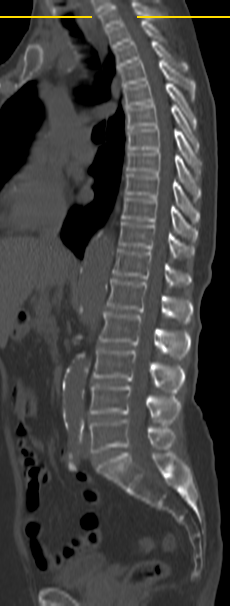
The yellow line on this side view shows where the following axial slice lies.
The slice is at T1.
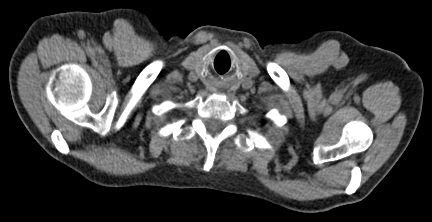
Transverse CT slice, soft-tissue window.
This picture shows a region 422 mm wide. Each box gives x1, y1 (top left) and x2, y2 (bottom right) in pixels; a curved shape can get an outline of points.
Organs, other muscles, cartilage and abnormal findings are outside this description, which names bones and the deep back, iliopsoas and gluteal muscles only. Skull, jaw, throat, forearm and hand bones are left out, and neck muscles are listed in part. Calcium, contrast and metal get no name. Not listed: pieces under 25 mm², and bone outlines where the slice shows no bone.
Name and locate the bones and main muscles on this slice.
| Structure | Location |
|---|---|
| T1 | x1=197 y1=95 x2=233 y2=119 and outline 199,128 204,129 213,138 223,131 235,131 219,141 209,170 203,167 207,160 208,149 203,138 197,133 |
| part of T2 | x1=174 y1=120 x2=204 y2=139 and x1=236 y1=134 x2=252 y2=151 and x1=223 y1=126 x2=235 y2=130 |
| left rib 1 | x1=266 y1=109 x2=286 y2=125 |
| left rib 2 | x1=248 y1=130 x2=269 y2=147 |
| right rib 1 | x1=153 y1=101 x2=175 y2=114 |
| right rib 2 | x1=160 y1=120 x2=184 y2=135 |
| left clavicle | x1=267 y1=63 x2=289 y2=91 |
| right clavicle | outline 155,61 162,62 160,69 124,122 116,128 115,124 128,103 136,80 |
| right humerus | x1=45 y1=64 x2=91 y2=114 |
| left scapula | x1=314 y1=121 x2=372 y2=163 and x1=346 y1=165 x2=360 y2=193 |
| right scapula | x1=64 y1=95 x2=116 y2=134 and x1=52 y1=130 x2=68 y2=153 |
| left paraspinal muscles | x1=217 y1=143 x2=244 y2=168 |
| right paraspinal muscles | x1=174 y1=138 x2=204 y2=162 |